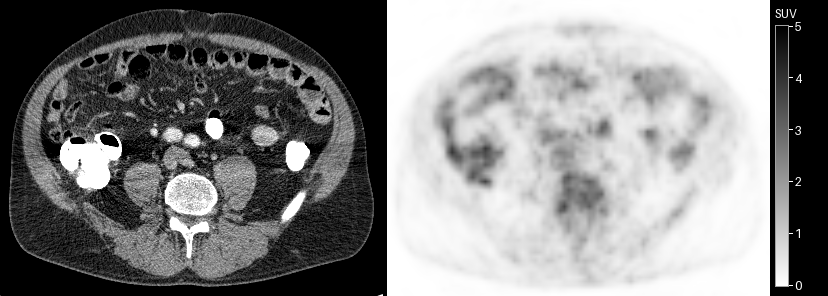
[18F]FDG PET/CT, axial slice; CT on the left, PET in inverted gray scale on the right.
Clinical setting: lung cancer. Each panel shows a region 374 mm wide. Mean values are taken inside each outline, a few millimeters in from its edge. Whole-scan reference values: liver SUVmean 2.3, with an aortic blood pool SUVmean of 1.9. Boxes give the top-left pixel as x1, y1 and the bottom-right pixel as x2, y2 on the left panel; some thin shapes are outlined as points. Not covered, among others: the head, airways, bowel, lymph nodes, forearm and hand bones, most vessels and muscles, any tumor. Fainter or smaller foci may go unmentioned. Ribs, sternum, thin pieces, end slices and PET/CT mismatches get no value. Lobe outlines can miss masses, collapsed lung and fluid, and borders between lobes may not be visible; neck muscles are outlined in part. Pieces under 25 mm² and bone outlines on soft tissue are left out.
Level of the iliac crests.
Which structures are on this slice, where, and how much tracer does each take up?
On this slice:
Left common iliac artery: x1=185 y1=134 x2=199 y2=147
Right common iliac artery: x1=163 y1=128 x2=182 y2=142
Left common iliac vein: x1=177 y1=149 x2=190 y2=164
Right common iliac vein: x1=163 y1=148 x2=179 y2=168; SUVmean about 1.8, below the liver
Left deep back muscles: x1=195 y1=226 x2=265 y2=274; SUVmean about 0.7
Right deep back muscles: x1=117 y1=228 x2=184 y2=273; SUVmean about 0.7
Left psoas: x1=215 y1=157 x2=254 y2=210; SUVmean about 0.7
Right psoas: x1=126 y1=163 x2=161 y2=208; SUVmean about 0.8
Left ilium: x1=283 y1=194 x2=304 y2=219
Vertebra: x1=165 y1=174 x2=216 y2=214 and outline 171,218 176,218 186,228 191,228 198,223 207,223 207,230 195,231 191,237 190,256 186,256 186,240 182,232 169,225; SUVmean about 2.5